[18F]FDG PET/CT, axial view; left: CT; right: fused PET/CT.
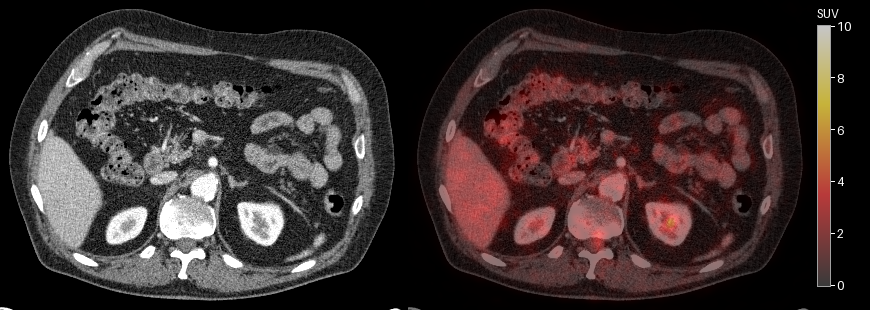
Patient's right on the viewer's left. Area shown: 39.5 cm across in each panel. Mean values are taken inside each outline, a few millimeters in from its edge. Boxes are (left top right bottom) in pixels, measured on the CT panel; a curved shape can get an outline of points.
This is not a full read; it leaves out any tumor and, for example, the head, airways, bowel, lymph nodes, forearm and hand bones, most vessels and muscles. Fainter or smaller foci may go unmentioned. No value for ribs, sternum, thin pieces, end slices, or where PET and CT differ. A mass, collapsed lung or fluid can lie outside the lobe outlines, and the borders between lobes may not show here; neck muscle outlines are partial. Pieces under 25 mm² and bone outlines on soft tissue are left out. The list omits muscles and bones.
The slice passes through the abdomen.
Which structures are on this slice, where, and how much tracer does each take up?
The left adrenal gland is at (228 175 247 188). Left kidney (238 201 283 245): SUVmean about 2.6. Right kidney (107 206 146 244): SUVmean about 2.1. Liver, (38 132 101 247), SUVmean about 2.4. Pancreas (159 134 190 162) and (282 183 292 191): SUVmean about 2.3. Spleen at (290 249 311 259) and (313 235 323 247). Aorta (190 175 215 199): SUVmean about 1.8. Inferior vena cava: (150 171 177 183).
On PET there is increased uptake at (258 218 266 228), in or next to the left kidney (peak SUV 5.5 in this picture).